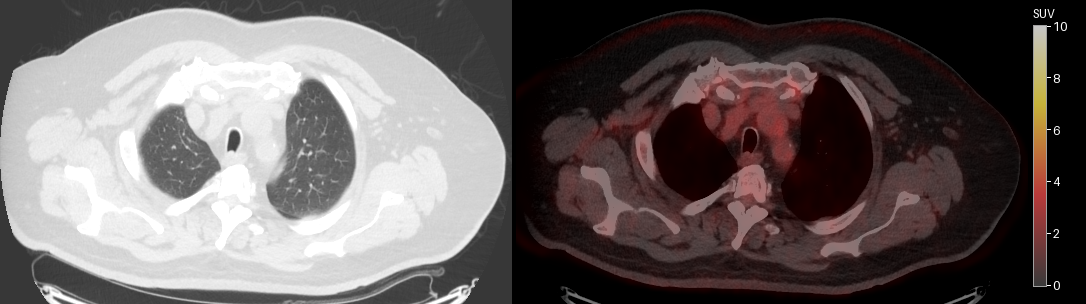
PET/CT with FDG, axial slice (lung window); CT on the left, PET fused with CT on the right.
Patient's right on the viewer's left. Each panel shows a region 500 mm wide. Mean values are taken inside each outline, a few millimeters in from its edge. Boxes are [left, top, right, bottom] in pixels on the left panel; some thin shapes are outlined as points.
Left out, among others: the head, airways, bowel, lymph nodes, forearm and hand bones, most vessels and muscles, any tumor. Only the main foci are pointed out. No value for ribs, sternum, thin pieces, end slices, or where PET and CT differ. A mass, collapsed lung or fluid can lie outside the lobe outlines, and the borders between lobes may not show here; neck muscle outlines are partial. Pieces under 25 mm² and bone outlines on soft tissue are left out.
The slice passes through the chest.
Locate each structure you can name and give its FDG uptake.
Structures:
Upper lobe of the left lung: [266, 78, 354, 219]; mean SUV 0.5
Upper lobe of the right lung: [138, 106, 219, 199]; mean SUV 0.5
Aorta: [244, 108, 265, 131] and [260, 143, 268, 147]
Left paraspinal muscles: [230, 225, 267, 252]; mean SUV 0.7
Right paraspinal muscles: [186, 211, 219, 243]; mean SUV 0.8
Left clavicle: [264, 88, 278, 98]
Right clavicle: [199, 85, 218, 99]
Left scapula: outline 385,192 400,195 402,199 385,205 374,222 349,235 343,243 342,254 329,250 306,253 306,248 312,243 333,242 369,224; mean SUV 0.7
Right scapula: outline 67,166 87,168 93,176 97,193 103,199 118,208 131,207 142,212 158,223 161,231 131,210 108,210 101,215 95,234 80,231 78,227 89,217 91,204 85,186 66,175; mean SUV 0.8
Sternum: [208, 63, 274, 88]
Vertebrae (parts of three levels): [221, 165, 247, 175] and [218, 176, 249, 202] and [211, 201, 250, 248] and [253, 226, 260, 231]; mean SUV 1.2
Right ribs: [154, 67, 190, 108] and [121, 134, 139, 179] and outline 217,181 217,186 213,191 202,196 186,210 178,213 170,212 171,207 175,204
Left ribs: [290, 69, 299, 91] and outline 327,79 337,85 349,102 355,119 354,131 329,87 and outline 342,207 337,218 319,231 300,233 290,227 299,222 319,220